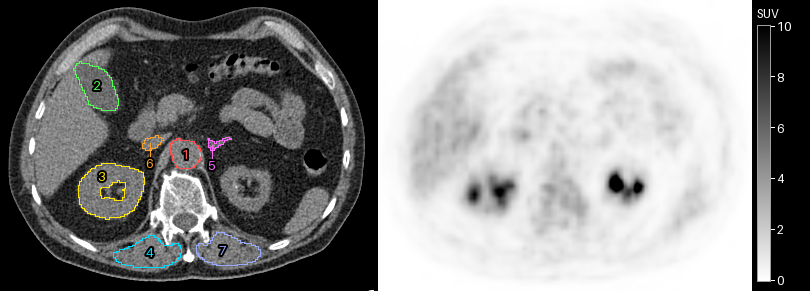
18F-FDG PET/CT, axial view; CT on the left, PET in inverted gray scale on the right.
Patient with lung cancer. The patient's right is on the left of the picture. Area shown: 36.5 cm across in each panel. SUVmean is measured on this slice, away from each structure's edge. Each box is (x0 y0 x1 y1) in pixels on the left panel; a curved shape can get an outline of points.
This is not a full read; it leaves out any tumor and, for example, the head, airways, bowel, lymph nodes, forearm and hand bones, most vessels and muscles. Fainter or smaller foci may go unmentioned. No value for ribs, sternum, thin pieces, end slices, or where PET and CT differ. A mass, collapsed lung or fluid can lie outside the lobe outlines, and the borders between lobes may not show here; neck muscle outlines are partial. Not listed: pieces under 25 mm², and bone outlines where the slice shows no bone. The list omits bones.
Abdomen.
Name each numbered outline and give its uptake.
1: aorta, SUVmean 1.6
2: gallbladder, SUVmean 1.2
3: right kidney, SUVmean 3.6
4: right deep back muscles, SUVmean 0.8
5: left adrenal gland
6: inferior vena cava
7: left deep back muscles, SUVmean 0.7
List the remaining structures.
Left kidney: (221 165 272 211); SUVmean 4.2
Liver: (35 69 107 196) and (81 49 109 67); SUVmean 2.6
Pancreas: (153 94 191 125); SUVmean 1.5
Spleen: (284 188 328 233); SUVmean 1.8
Increased uptake in or close to the left kidney lies at (229 170 266 202); peak above SUV 10, the top of the scale. On PET there is increased uptake at (88 182 104 205) and (110 175 137 209), in or next to the right kidney (highest among them: peak above SUV 10, the top of the scale).